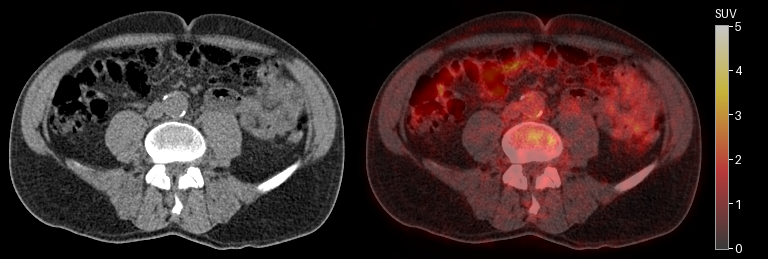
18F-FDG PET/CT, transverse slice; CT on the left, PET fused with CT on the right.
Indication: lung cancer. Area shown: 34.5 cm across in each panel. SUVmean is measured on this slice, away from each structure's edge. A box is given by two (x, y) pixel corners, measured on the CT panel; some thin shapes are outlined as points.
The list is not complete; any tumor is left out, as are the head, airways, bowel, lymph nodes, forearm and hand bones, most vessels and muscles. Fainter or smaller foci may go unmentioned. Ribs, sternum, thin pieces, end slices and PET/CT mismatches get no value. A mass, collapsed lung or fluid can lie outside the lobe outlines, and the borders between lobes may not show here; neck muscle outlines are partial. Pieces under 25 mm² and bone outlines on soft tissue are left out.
Lower abdomen, at the iliac crests.
[{"structure": "aorta", "location": "(162, 92)-(187, 115)", "uptake": "SUVmean about 1.7"}, {"structure": "inferior vena cava", "location": "(145, 102)-(163, 118)"}, {"structure": "left deep back muscles", "location": "(184, 182)-(241, 229)", "uptake": "SUVmean about 0.6"}, {"structure": "right deep back muscles", "location": "(108, 178)-(169, 226)", "uptake": "SUVmean about 0.6"}, {"structure": "left psoas", "location": "(202, 112)-(239, 163)", "uptake": "SUVmean about 0.7"}, {"structure": "right psoas", "location": "(107, 112)-(144, 160)", "uptake": "SUVmean about 0.6"}, {"structure": "left ilium", "location": "outline (297, 161) (300, 161) (300, 164) (275, 188) (264, 192) (256, 191) (257, 185) (278, 175)"}, {"structure": "vertebrae (parts of two levels)", "location": "(145, 122)-(204, 161) and (145, 165)-(164, 181) and (188, 167)-(203, 186) and (153, 173)-(169, 188) and (179, 175)-(196, 188) and (173, 198)-(181, 212)", "uptake": "SUVmean about 1.9"}]